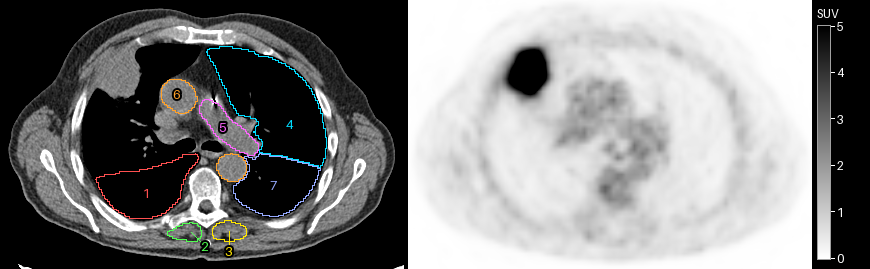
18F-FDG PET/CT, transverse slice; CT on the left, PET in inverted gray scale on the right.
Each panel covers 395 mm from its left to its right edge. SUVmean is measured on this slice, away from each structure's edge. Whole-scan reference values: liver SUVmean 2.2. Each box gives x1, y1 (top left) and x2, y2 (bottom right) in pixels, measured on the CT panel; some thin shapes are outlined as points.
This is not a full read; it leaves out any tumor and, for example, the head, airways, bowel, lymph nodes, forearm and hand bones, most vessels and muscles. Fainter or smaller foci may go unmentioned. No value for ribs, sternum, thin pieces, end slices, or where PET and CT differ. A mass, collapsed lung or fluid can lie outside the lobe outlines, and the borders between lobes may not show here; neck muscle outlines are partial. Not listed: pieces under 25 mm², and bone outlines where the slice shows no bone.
Chest.
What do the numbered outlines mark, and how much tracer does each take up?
1: right lower lobe, SUVmean about 0.5, well below the liver
2: right deep back muscles, SUVmean about 1.2
3: left deep back muscles, SUVmean about 0.9
4: left upper lobe, SUVmean about 0.4, well below the liver
5: pulmonary artery, SUVmean about 1.7, below the liver
6: aorta, SUVmean about 1.8, below the liver
7: left lower lobe, SUVmean about 0.5, well below the liver
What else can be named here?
Right upper lobe: x1=82 y1=45 x2=198 y2=178; SUVmean about 0.6, well below the liver
Left scapula: outline 357,159 362,159 365,163 362,173 349,185 339,201 319,217 309,232 317,214 328,207 350,182
Right scapula: outline 43,150 51,154 55,169 68,195 89,211 97,231 87,215 65,195 56,175 45,167 40,158
Sternum: x1=184 y1=27 x2=224 y2=43
Vertebrae (parts of two levels): x1=169 y1=168 x2=228 y2=227 and x1=204 y1=240 x2=209 y2=245; SUVmean about 2.1
Right ribs: x1=72 y1=94 x2=84 y2=133 and x1=72 y1=153 x2=83 y2=184 and outline 93,199 100,200 110,210 130,222 145,225 146,229 122,229 99,212 and x1=150 y1=215 x2=171 y2=227
Left ribs: x1=316 y1=89 x2=331 y2=118 and x1=329 y1=133 x2=337 y2=156 and x1=315 y1=169 x2=331 y2=202 and x1=270 y1=219 x2=292 y2=225
There is a focus of increased uptake in the chest, right of the midline, next to the right upper lobe (peak over SUV 5, where the scale ends), at x1=96 y1=47 x2=141 y2=97.